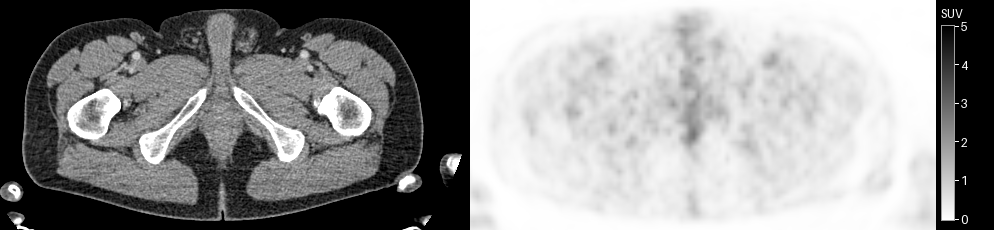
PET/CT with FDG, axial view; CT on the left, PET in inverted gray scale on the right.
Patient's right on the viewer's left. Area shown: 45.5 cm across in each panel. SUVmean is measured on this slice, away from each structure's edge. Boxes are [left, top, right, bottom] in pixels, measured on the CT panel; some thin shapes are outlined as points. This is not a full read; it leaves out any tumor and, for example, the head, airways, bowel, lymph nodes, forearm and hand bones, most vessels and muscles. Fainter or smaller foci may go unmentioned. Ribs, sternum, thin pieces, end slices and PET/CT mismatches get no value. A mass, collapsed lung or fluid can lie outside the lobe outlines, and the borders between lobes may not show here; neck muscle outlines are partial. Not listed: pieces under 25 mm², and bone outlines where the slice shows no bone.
Pelvic level.
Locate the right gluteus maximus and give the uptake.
At [61, 143, 195, 202]; SUVmean 0.4.
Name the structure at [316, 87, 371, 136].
Left femur, SUVmean 0.7.
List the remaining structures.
Right femur: [67, 89, 121, 139]; SUVmean 0.7
Left inferior pubic (ischiopubic) ramus and ischium: outline 233,86 246,92 275,123 303,135 303,145 294,159 279,159 278,146 272,135 239,104; SUVmean 0.9
Right inferior pubic (ischiopubic) ramus and ischium: outline 201,89 206,89 204,99 197,110 175,129 164,156 158,162 147,161 139,138 174,120 187,101; SUVmean 0.8
Left iliopsoas: [313, 74, 334, 91]; SUVmean 0.8
Left gluteus maximus: [252, 145, 377, 199]; SUVmean 0.5
Right iliopsoas: [110, 77, 127, 93]; SUVmean 0.9